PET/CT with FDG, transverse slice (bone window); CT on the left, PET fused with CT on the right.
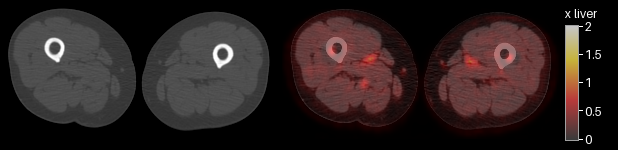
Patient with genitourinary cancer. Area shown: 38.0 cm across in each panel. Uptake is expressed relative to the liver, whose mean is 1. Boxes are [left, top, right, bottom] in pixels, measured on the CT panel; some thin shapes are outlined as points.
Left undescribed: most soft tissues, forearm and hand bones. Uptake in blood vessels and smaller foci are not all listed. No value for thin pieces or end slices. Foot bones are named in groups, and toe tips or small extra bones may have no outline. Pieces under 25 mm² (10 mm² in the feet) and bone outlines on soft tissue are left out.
Thighs.
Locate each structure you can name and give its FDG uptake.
The left femur is at [212, 43, 233, 68], about 0.3 x liver. The right femur is at [44, 36, 64, 62], about 0.3 x liver.